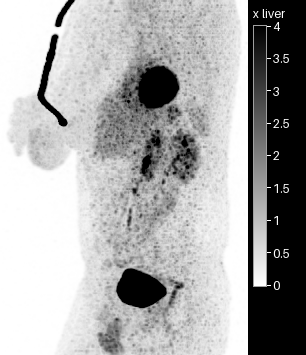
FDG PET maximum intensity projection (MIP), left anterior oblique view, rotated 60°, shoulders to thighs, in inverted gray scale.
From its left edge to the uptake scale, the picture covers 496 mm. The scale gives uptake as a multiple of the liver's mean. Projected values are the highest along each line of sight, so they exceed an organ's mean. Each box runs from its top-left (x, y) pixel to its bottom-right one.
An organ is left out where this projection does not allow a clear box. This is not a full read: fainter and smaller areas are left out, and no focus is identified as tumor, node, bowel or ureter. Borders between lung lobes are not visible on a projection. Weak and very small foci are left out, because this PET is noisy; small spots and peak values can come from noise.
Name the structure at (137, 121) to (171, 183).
Right kidney, peak above 4 times the liver's mean, the top of the scale.
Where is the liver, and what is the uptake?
At (90, 87) to (173, 163); projected value about 1.8 x the liver's mean.
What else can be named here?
Left kidney: (162, 125) to (202, 185); peak above 4 times the liver's mean, the top of the scale
Urinary bladder: (114, 270) to (167, 310); peak above 4 times the liver's mean, the top of the scale
Heart: (115, 54) to (178, 117); peak above 4 times the liver's mean, the top of the scale
Spleen: (176, 97) to (211, 139); projected value about 1.3 x the liver's mean
An area of increased uptake lies in or beside the right arm, covering (37, 33) to (67, 126); peak above 4 times the liver's mean, the top of the scale. Focal uptake in or beside the right arm, at (53, 0) to (75, 27): peak above 4 times the liver's mean, the top of the scale. Focal uptake in the region below the hip bones, near the midline, at (97, 332) to (119, 354): peak uptake 3.0 times the liver's mean. Tracer in an arm vein, in the injection line or on the skin can give uptake in or beside an arm.
Further areas of uptake project over the abdomen or pelvis at (167, 280) to (184, 307), (106, 317) to (120, 340), (130, 176) to (143, 196), (119, 267) to (139, 280) and (126, 208) to (133, 226); brightest of these: peak above 4 times the liver's mean, the top of the scale.